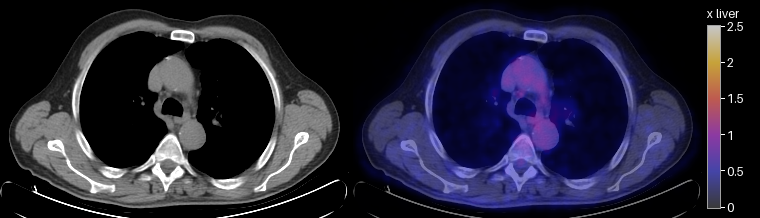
FDG PET/CT, axial view; CT on the left, PET fused with CT on the right.
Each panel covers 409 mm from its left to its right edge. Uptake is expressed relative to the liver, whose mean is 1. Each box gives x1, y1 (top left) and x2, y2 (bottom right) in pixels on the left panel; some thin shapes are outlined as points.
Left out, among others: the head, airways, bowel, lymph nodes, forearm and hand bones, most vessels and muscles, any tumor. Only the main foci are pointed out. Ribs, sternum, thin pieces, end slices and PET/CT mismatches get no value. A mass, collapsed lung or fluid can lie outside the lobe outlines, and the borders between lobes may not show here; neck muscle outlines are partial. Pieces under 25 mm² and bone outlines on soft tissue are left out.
Chest.
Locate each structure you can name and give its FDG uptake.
On this slice:
Left lower lobe: x1=189 y1=137 x2=253 y2=178; mean uptake 0.2 times the liver's
Left upper lobe: x1=186 y1=39 x2=273 y2=160; mean uptake 0.2 times the liver's
Right upper lobe: x1=80 y1=33 x2=181 y2=166; mean uptake 0.2 times the liver's
Aorta: x1=160 y1=56 x2=193 y2=91 and x1=180 y1=120 x2=205 y2=149; mean uptake 0.7 times the liver's
Left deep back muscles: x1=171 y1=179 x2=201 y2=195; mean uptake 0.4 times the liver's
Right deep back muscles: x1=135 y1=178 x2=162 y2=195; mean uptake 0.3 times the liver's
Left scapula: outline 301,132 307,134 307,139 293,151 289,163 267,180 263,190 256,190 269,175 286,164 294,146 295,136
Right scapula: outline 53,140 61,141 73,168 94,181 114,185 114,189 102,188 92,192 88,180 68,165 64,155 60,151 49,148 48,143
Sternum: x1=171 y1=30 x2=194 y2=42
Vertebrae (parts of two levels): x1=155 y1=135 x2=183 y2=163 and x1=153 y1=164 x2=164 y2=176 and x1=171 y1=167 x2=182 y2=175 and x1=158 y1=174 x2=181 y2=189 and x1=141 y1=175 x2=149 y2=179; mean uptake 0.7 times the liver's
Right ribs: outline 87,68 81,84 75,116 73,113 73,94 78,80 and x1=78 y1=133 x2=91 y2=157 and x1=140 y1=156 x2=154 y2=169 and x1=104 y1=167 x2=123 y2=177
Left ribs: outline 252,53 259,58 270,73 277,89 279,106 275,104 268,79 and x1=257 y1=142 x2=273 y2=168 and x1=183 y1=161 x2=189 y2=169 and x1=211 y1=179 x2=239 y2=188